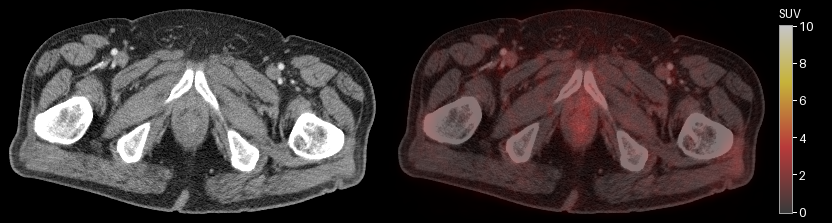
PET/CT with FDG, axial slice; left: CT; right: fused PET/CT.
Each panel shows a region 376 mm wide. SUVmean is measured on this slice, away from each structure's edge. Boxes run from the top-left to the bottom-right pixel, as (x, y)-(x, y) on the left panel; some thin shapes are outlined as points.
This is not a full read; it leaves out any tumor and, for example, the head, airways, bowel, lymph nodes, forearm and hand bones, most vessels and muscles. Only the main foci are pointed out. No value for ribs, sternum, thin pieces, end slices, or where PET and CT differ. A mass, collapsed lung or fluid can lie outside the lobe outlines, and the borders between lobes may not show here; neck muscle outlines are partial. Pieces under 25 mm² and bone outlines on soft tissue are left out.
Pelvic level.
Left gluteus maximus, (207, 164)-(348, 200), mean SUV 0.7. Right gluteus maximus, (26, 143)-(168, 191), mean SUV 0.6. Left iliopsoas muscle: (292, 98)-(308, 114). Right iliopsoas muscle (78, 77)-(99, 97): mean SUV 0.7. Left ischium, (226, 129)-(257, 171), mean SUV 0.7. Left pubis (195, 69)-(219, 116): mean SUV 1.6. Right ischium, (118, 123)-(150, 162), mean SUV 0.6. Right pubis: (166, 69)-(193, 102). The left femur is at (287, 112)-(343, 159), mean SUV 0.6. The right femur is at (35, 96)-(92, 144), mean SUV 0.5.